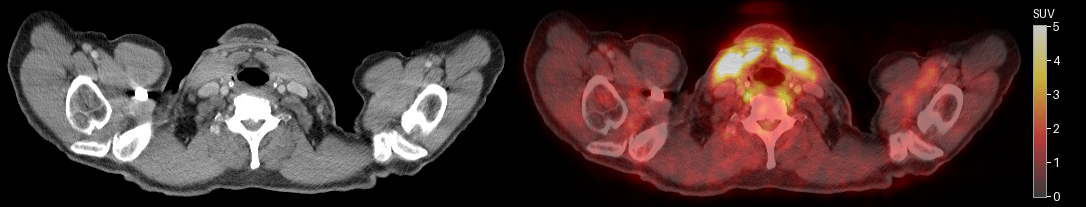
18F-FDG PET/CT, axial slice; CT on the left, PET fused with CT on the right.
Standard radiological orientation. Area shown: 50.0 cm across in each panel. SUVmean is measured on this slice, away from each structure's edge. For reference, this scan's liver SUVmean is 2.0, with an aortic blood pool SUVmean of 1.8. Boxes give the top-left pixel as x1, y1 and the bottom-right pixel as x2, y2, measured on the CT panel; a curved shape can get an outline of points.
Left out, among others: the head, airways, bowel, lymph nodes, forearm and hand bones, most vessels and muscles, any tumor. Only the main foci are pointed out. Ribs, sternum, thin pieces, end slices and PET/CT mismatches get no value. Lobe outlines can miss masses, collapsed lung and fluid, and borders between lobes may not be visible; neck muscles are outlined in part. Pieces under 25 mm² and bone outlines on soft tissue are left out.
Lower neck.
[{"structure": "left deep back muscles (part)", "location": "x1=261 y1=135 x2=285 y2=164", "uptake": "SUVmean about 1.2"}, {"structure": "right deep back muscles (part)", "location": "x1=215 y1=134 x2=245 y2=162", "uptake": "SUVmean about 1.5"}, {"structure": "left clavicle", "location": "x1=374 y1=133 x2=391 y2=159", "uptake": "SUVmean about 1.2"}, {"structure": "right clavicle", "location": "x1=113 y1=124 x2=149 y2=160", "uptake": "SUVmean about 1.2"}, {"structure": "left humerus", "location": "x1=401 y1=83 x2=446 y2=134", "uptake": "SUVmean about 0.9"}, {"structure": "right humerus", "location": "x1=66 y1=75 x2=111 y2=135", "uptake": "SUVmean about 1.0"}, {"structure": "left scapula", "location": "x1=389 y1=129 x2=425 y2=158", "uptake": "SUVmean about 1.1"}, {"structure": "right scapula", "location": "x1=72 y1=135 x2=113 y2=155", "uptake": "SUVmean about 0.9"}, {"structure": "vertebrae (parts of three levels)", "location": "x1=240 y1=95 x2=259 y2=101 and outline 237,97 243,103 246,100 267,100 272,117 290,115 287,121 280,119 262,135 257,143 259,164 256,167 251,165 252,151 248,139 239,131 232,130 227,122 215,119 217,114 233,117 and x1=211 y1=125 x2=217 y2=131", "uptake": "SUVmean about 1.8"}]
Focal uptake in the lower neck, left of the midline, in front of the spine, at x1=256 y1=40 x2=298 y2=80: peak over SUV 5, where the scale ends. Focal uptake in the lower neck, right of the midline, in front of the spine, at x1=198 y1=39 x2=248 y2=82: peak over SUV 5, where the scale ends. There is a focus of increased uptake in the lower neck, right of the midline, next to the spine (peak SUV 4.4 in this picture), at x1=227 y1=84 x2=246 y2=102. Focal uptake in the lower neck, left of the midline, next to the spine, at x1=262 y1=87 x2=274 y2=106: peak SUV 3.6 in this picture. At the edge of a vertebra, degenerative change or muscle can take up FDG; infection, inflammation or a tumor can look the same.